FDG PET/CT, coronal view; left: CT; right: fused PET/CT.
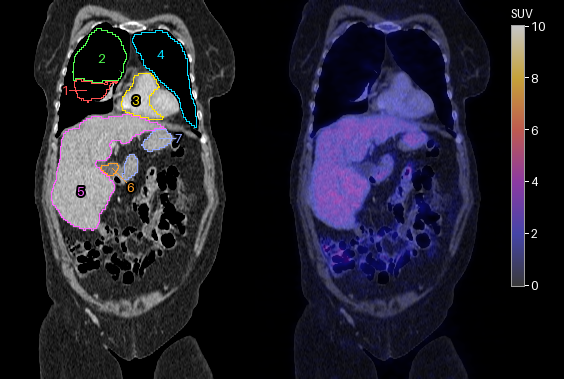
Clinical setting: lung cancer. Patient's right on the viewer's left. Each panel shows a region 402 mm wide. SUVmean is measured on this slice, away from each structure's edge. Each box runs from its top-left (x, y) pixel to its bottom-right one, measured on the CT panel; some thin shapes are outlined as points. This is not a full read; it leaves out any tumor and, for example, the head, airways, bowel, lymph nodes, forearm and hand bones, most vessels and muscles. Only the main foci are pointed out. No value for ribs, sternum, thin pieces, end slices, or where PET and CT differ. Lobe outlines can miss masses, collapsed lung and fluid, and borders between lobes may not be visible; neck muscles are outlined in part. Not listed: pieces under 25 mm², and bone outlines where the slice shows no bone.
The plane lies in the front part of the trunk.
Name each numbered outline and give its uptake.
1: middle lobe of the right lung, mean SUV 0.4
2: upper lobe of the right lung, mean SUV 0.4
3: right ventricle, mean SUV 1.6
4: upper lobe of the left lung, mean SUV 0.4
5: liver, mean SUV 2.7
6: gallbladder, mean SUV 1.5
7: stomach with its contents, mean SUV 2.4
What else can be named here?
Heart muscle: (150, 88) to (179, 117)
Right atrium: (113, 84) to (119, 91)
Left ventricle: (158, 94) to (175, 112); mean SUV 1.5
Portal or splenic vein: (110, 141) to (116, 147)
Sternum: (121, 21) to (143, 33)
Right ribs: (91, 23) to (100, 27) and (77, 36) to (83, 42) and (68, 51) to (72, 57) and (63, 69) to (65, 74) and (59, 84) to (62, 91) and (55, 103) to (59, 110) and (54, 124) to (57, 132)
Left ribs: (161, 24) to (167, 29) and (179, 39) to (183, 44) and (188, 54) to (190, 61) and (189, 75) to (193, 82) and (192, 90) to (196, 98) and (197, 111) to (201, 119) and (202, 135) to (205, 142)